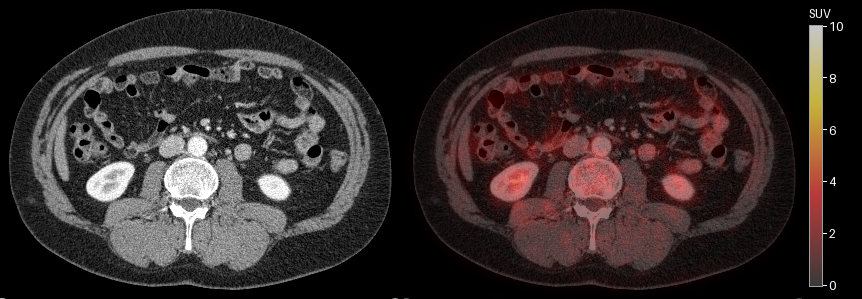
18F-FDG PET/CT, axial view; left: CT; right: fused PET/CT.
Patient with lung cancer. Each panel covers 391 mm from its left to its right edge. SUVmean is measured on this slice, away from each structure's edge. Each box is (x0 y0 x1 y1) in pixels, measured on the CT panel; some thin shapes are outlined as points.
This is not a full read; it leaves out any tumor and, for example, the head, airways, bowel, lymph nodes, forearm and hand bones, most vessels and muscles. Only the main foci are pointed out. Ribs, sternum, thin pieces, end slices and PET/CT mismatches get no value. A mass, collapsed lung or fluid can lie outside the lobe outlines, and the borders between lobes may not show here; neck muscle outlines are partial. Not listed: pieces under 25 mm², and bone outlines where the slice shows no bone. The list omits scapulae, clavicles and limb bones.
Abdomen.
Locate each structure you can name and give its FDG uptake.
On this slice:
- Left kidney: (257 174 292 200); SUVmean 2.4
- Right kidney: (86 161 135 200); SUVmean 2.8
- Liver: (54 117 68 180)
- Aorta: (188 137 207 156); SUVmean 1.6
- Inferior vena cava: (159 135 184 156); SUVmean 1.4
- Left deep back muscles: (194 217 265 265); SUVmean 0.9
- Right deep back muscles: (114 218 182 262); SUVmean 0.8
- Left psoas: (217 161 241 204); SUVmean 0.9
- Right psoas: (142 163 162 204); SUVmean 0.9
- Vertebra: (165 158 216 199) and outline 171,203 186,212 207,208 204,216 197,216 192,221 190,248 186,248 185,218 176,216 168,208 160,210; SUVmean 2.3
On PET there is increased uptake at (110 176 117 182), in or next to the right kidney (peak SUV 4.2 in this picture).